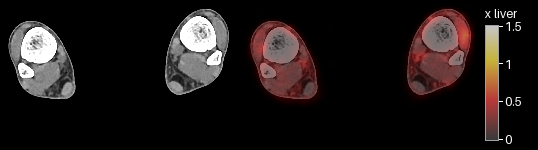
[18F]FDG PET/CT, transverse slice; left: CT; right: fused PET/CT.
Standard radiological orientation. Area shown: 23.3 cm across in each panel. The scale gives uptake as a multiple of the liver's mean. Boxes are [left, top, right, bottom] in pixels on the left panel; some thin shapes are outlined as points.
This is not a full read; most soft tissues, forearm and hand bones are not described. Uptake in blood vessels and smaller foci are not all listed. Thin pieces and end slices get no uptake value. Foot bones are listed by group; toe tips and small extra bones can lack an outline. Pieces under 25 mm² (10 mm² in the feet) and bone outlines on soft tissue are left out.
Lower legs.
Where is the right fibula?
At [17, 62, 33, 78].
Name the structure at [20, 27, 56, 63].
Right tibia, about 0.1 x liver.
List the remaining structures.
Left tibia: [180, 16, 216, 52]; about 0.1 x liver
Left fibula: [208, 50, 222, 64]